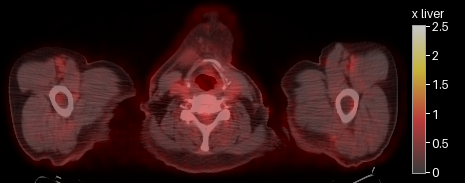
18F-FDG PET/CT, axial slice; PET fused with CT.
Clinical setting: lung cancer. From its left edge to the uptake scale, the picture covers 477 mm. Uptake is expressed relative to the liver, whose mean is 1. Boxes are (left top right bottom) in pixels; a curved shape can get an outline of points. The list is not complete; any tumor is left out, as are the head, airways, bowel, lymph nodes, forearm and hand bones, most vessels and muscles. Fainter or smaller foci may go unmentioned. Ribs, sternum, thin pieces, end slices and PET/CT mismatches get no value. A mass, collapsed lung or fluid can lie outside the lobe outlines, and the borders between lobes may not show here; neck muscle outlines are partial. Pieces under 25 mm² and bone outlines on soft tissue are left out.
Level of the middle cervical spine.
| Structure | Location | Uptake |
|---|---|---|
| left paraspinal muscles (part) | (212 128 231 148) | about 0.5 x liver |
| right paraspinal muscles (part) | (175 127 198 146) | about 0.3 x liver |
| left humerus | (336 87 358 121) | about 0.4 x liver |
| right humerus | (50 84 72 115) | about 0.4 x liver |
| cervical vertebrae (parts of two levels) | (186 95 228 112) and outline 184,110 205,126 213,123 224,110 228,111 228,116 219,119 208,133 207,150 201,149 204,138 197,124 192,119 187,120 181,117 | about 0.6 x liver |